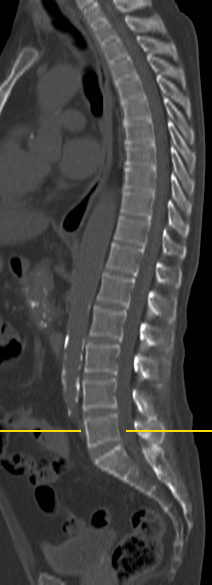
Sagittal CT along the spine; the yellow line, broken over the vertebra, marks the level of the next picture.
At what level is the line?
Level: L5.
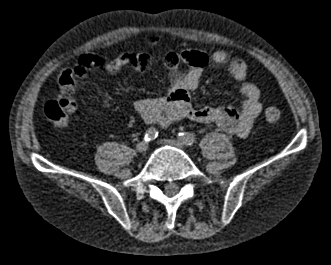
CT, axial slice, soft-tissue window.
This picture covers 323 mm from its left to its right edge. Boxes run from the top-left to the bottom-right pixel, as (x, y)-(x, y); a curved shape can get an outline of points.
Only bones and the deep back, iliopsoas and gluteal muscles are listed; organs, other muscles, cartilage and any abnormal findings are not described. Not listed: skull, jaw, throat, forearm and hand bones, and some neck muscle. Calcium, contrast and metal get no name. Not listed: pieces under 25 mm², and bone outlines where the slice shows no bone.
Anatomy:
L5 vertebra: (125, 147)-(201, 190) and outline (151, 185) (158, 188) (166, 198) (173, 198) (182, 188) (191, 188) (190, 197) (176, 208) (173, 226) (166, 226) (168, 210) (164, 203) (151, 197)
Left ilium: outline (302, 128) (307, 131) (305, 146) (254, 173) (242, 188) (238, 209) (228, 223) (223, 224) (223, 205) (229, 184) (239, 174) (281, 153)
Right ilium: outline (31, 153) (39, 154) (57, 167) (111, 185) (121, 196) (130, 227) (125, 229) (109, 213) (95, 187) (67, 173) (37, 169) (32, 164)
Left deep back muscles: (180, 204)-(218, 238)
Right deep back muscles: (131, 202)-(165, 240)
Left gluteus medius: outline (289, 154) (296, 154) (295, 163) (255, 197) (245, 200) (249, 181)
Right gluteus medius: outline (48, 174) (84, 182) (98, 194) (101, 207) (92, 206) (76, 193) (52, 183)
Left psoas: (200, 133)-(233, 169)
Right psoas: (96, 142)-(131, 173)